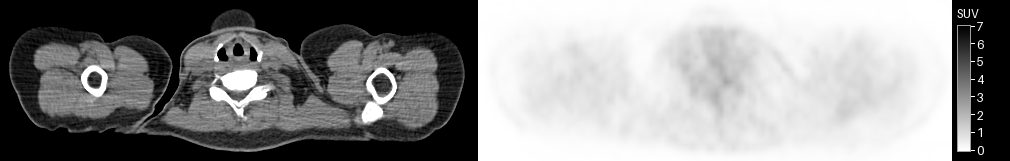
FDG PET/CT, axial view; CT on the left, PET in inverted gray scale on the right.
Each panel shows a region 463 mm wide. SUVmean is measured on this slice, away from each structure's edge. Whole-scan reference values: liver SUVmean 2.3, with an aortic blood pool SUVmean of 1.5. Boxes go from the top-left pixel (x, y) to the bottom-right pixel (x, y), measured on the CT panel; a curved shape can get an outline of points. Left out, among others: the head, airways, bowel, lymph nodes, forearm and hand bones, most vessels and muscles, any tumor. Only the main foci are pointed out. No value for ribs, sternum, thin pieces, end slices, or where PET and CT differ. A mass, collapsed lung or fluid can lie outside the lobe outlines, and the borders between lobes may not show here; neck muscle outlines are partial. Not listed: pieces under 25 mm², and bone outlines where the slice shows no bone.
The slice passes through the lower neck.
Anatomy and uptake:
- Left deep back muscles (part): (248, 104) to (273, 126); SUVmean 0.9
- Right deep back muscles (part): (207, 105) to (230, 123); SUVmean 0.8
- Left humerus: (366, 67) to (396, 106); SUVmean 1.1
- Right humerus: (81, 65) to (107, 96); SUVmean 0.9
- Left scapula: (362, 102) to (382, 121)
- Cervical vertebrae (parts of two levels): (214, 71) to (256, 89) and (251, 78) to (255, 84) and (235, 85) to (272, 104) and (210, 87) to (229, 98) and (211, 94) to (245, 118) and (250, 96) to (263, 100)